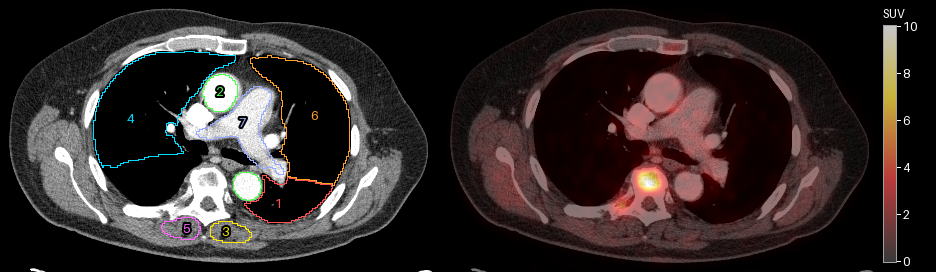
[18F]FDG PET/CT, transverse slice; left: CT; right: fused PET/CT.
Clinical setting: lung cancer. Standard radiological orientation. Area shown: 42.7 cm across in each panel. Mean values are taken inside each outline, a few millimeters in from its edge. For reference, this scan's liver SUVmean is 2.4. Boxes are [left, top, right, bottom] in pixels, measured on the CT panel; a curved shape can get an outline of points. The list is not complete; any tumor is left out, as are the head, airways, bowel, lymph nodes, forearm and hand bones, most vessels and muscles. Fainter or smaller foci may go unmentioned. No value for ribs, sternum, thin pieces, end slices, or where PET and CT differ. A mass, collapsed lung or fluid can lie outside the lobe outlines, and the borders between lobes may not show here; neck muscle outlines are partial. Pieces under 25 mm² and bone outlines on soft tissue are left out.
The slice passes through the chest.
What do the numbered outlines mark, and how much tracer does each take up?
1: left lower lobe, SUVmean 0.6, well below the liver
2: aorta, SUVmean 1.5, below the liver
3: left deep back muscles, SUVmean 0.7
4: right upper lobe, SUVmean 0.4, well below the liver
5: right deep back muscles, SUVmean 0.9
6: left upper lobe, SUVmean 0.5, well below the liver
7: pulmonary artery, SUVmean 1.5, below the liver
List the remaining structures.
Right lower lobe: [102, 152, 200, 205]; SUVmean 0.6, well below the liver
Left scapula: outline 374,167 377,171 371,182 358,191 352,204 344,213 334,218 334,215 350,202 361,179
Right scapula: outline 58,147 63,148 71,159 72,176 80,192 104,216 105,221 101,220 77,192 72,182 69,166 55,156 55,150
Sternum: [214, 37, 246, 53]
Vertebra: [169, 169, 229, 224]
Right ribs: [122, 41, 168, 65] and [85, 92, 98, 128] and [90, 158, 106, 190] and [183, 188, 190, 198] and [125, 200, 179, 217]
Left ribs: [330, 72, 349, 100] and [350, 128, 358, 154] and [316, 186, 343, 219] and [225, 193, 230, 203]
There is a focus of increased uptake at the edge of the spine (peak above SUV 10, the top of the scale), at [195, 168, 220, 192]. A focus of increased uptake lies in the chest, right of the midline, next to the spine and a right rib, at [174, 198, 187, 208]; peak SUV 4.9 in this picture. At the edge of a vertebra, degenerative change or muscle can take up FDG; infection, inflammation or a tumor can look the same.